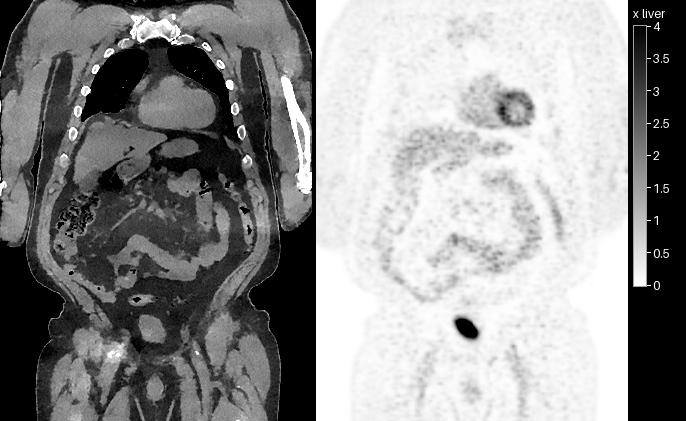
18F-FDG PET/CT, coronal view; CT on the left, PET in inverted gray scale on the right.
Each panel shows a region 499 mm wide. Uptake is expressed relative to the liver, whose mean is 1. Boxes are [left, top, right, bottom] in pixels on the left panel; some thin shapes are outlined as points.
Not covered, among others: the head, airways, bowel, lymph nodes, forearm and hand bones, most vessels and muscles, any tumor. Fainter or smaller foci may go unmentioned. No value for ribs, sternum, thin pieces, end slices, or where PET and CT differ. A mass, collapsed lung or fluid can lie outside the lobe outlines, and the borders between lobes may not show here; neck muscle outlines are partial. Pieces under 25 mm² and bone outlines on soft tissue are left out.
The plane lies in the front part of the trunk.
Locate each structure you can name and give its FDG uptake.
Anatomy and uptake:
Urinary bladder: [140, 320, 165, 341]; peak over 4 x liver, where the scale ends
Gallbladder: [79, 169, 97, 189]; mean uptake 0.6 times the liver's
Liver: [73, 121, 167, 181]; here 0.9 times the whole liver's mean
Right middle lobe: [81, 82, 134, 119]; mean uptake 0.2 times the liver's
Left upper lobe: outline 183,45 196,46 204,50 212,63 221,72 228,90 232,124 237,134 233,134 226,124 219,95 214,90 211,90 209,86 183,73 172,64 169,59 168,49 172,46; mean uptake 0.1 times the liver's
Right upper lobe: [91, 49, 146, 85]; mean uptake 0.1 times the liver's
Pancreas: [159, 166, 167, 171] and [135, 184, 139, 186]
Stomach: [160, 137, 197, 156] and [121, 155, 150, 175]; mean uptake 0.9 times the liver's
Myocardium: [176, 87, 215, 128]; mean uptake 1.8 times the liver's
Right atrium: [134, 80, 144, 91]
Left ventricle: [185, 94, 210, 123]; mean uptake 1.6 times the liver's
Right ventricle: [139, 75, 187, 128]; mean uptake 0.9 times the liver's
Left external iliac or femoral artery: [192, 340, 201, 359]
Right femoral artery: [104, 349, 114, 370]
Left femoral vein: [190, 349, 198, 363]
Right femoral vein: [108, 355, 119, 371]
Left iliopsoas: [205, 314, 226, 368]; mean uptake 0.2 times the liver's
Right iliopsoas: [85, 331, 101, 358]
Left clavicle: [172, 14, 174, 19]
Right clavicle: [131, 14, 143, 24]
Left femur: [235, 419, 242, 420]
Left humerus: [282, 72, 311, 185]; mean uptake 0.3 times the liver's
Sternum: [137, 17, 174, 43]
Right ribs: [130, 25, 136, 38] and [118, 40, 123, 43] and [103, 47, 112, 56] and [92, 65, 97, 73] and [80, 86, 89, 95] and [74, 105, 81, 115] and [68, 127, 76, 139] and [61, 154, 67, 156]
Left ribs: [173, 26, 179, 41] and [183, 34, 193, 39] and [202, 42, 210, 50] and [216, 59, 224, 68] and [226, 80, 232, 89] and [230, 102, 238, 114] and [237, 125, 245, 138] and [243, 155, 251, 164]